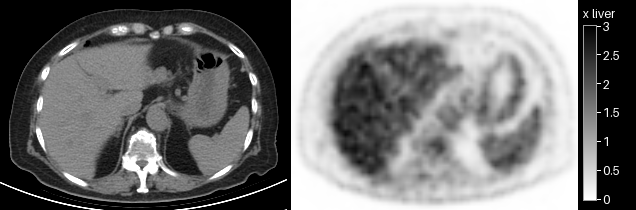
FDG PET/CT, transverse slice; CT on the left, PET in inverted gray scale on the right.
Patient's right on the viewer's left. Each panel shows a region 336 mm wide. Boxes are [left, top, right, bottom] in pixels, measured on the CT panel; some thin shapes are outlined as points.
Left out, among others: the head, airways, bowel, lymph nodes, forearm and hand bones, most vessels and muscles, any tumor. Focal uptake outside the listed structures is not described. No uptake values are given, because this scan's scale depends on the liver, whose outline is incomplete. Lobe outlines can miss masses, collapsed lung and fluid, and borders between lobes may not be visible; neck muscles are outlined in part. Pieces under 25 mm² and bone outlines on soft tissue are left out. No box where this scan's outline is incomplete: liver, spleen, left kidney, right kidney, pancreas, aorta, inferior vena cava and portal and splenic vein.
The slice passes through the abdomen.
Labeled structures:
- Right adrenal: [120, 119, 124, 131]
- Stomach with its contents: [169, 52, 227, 126]
- Left paraspinal muscles: [148, 173, 189, 190]
- Right paraspinal muscles: [101, 173, 138, 191]
- Vertebrae (parts of two levels): [126, 132, 158, 170] and outline 128,167 132,167 142,172 152,167 157,168 156,171 148,171 145,175 144,185 147,191 138,191 141,185 140,178 134,170 128,169
- Right ribs: [59, 44, 74, 55] and [41, 68, 48, 79] and [37, 97, 41, 111] and [36, 129, 44, 150] and [65, 174, 86, 185]
- Left ribs: [231, 45, 243, 57] and [250, 73, 256, 85] and [252, 100, 256, 112] and [244, 131, 252, 149] and [158, 159, 174, 174] and [209, 167, 230, 179]